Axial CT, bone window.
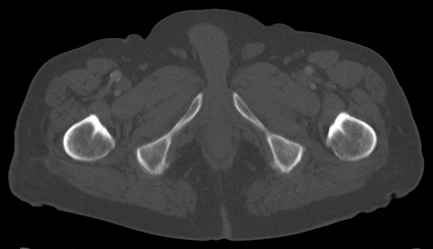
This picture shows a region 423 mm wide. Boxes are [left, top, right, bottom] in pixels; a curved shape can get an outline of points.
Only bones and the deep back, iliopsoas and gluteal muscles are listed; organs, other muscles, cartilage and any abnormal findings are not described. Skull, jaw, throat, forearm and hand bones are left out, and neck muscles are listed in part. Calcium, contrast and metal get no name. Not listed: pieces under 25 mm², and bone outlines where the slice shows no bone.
The slice passes through the pelvis.
On this slice:
Left ischiopubic ramus and ischium: outline 233,92 271,133 298,142 303,147 300,161 287,174 281,174 271,166 273,155 270,147 239,114 231,100
Right ischiopubic ramus and ischium: outline 199,93 200,108 170,141 166,168 161,174 145,172 139,165 136,149 166,135
Left femur: [325, 111, 377, 161]
Right femur: [62, 114, 114, 161]
Left gluteus maximus: [248, 166, 367, 214]
Right gluteus maximus: [61, 164, 194, 214]
Left iliopsoas muscle: [324, 93, 343, 115]
Right iliopsoas muscle: [91, 101, 106, 115]